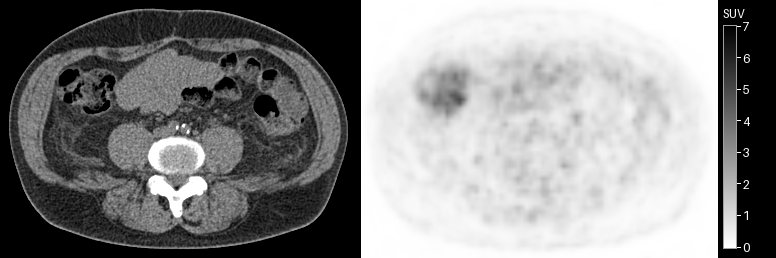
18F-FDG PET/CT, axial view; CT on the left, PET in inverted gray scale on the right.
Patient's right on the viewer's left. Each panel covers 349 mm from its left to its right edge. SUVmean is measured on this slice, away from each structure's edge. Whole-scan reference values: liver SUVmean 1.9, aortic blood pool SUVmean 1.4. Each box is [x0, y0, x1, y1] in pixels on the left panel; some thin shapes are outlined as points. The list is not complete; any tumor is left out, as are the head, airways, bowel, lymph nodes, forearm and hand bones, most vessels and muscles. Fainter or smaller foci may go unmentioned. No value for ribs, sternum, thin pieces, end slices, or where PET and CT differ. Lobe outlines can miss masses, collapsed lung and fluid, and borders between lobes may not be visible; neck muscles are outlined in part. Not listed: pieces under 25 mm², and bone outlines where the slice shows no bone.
Abdominal level.
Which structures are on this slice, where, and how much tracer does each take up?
Anatomy and uptake:
Left common iliac artery: [180, 124, 190, 133]
Right common iliac artery: [168, 121, 179, 130]
Left paraspinal muscles: [186, 185, 245, 230]; mean SUV 0.8
Right paraspinal muscles: [105, 187, 169, 230]; mean SUV 0.8
Left psoas muscle: [202, 127, 241, 170]; mean SUV 0.9
Right psoas muscle: [108, 124, 150, 169]; mean SUV 0.9
Vertebrae (parts of two levels): outline 163,139 181,139 182,141 166,144 159,150 156,157 158,167 154,167 150,163 148,153 156,142 and [190, 142, 204, 164] and [148, 176, 161, 186] and [190, 176, 205, 189] and [151, 182, 202, 215]; mean SUV 1.2